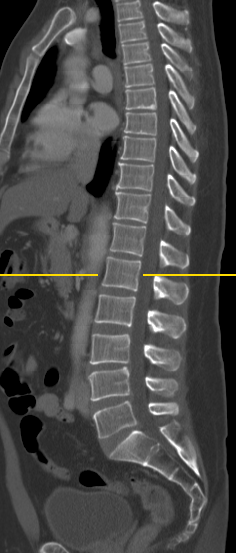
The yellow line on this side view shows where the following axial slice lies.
The line runs through the body of L1.
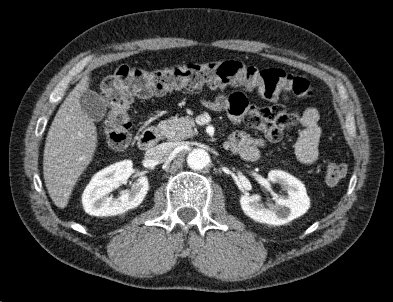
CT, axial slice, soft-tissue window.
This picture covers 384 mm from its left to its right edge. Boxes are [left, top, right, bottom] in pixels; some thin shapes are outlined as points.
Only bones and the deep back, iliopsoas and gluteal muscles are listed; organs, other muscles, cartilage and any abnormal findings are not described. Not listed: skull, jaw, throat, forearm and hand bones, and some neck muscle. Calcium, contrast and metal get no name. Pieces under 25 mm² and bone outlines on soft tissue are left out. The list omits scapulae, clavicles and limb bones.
L1 at [146, 172, 226, 236]. Left rib 10 at [348, 177, 356, 194]. Left rib 11: [304, 223, 317, 234]. Right rib 8 at [49, 92, 59, 100]. Right rib 9 at [35, 118, 45, 136]. Right rib 10: [34, 175, 40, 191]. Right rib 11 at [72, 224, 86, 233]. Left paraspinal muscles: [192, 229, 262, 277]. The right paraspinal muscles are at [110, 229, 180, 273]. The left psoas muscle is at [214, 188, 223, 213]. Right psoas muscle: [155, 191, 162, 210].